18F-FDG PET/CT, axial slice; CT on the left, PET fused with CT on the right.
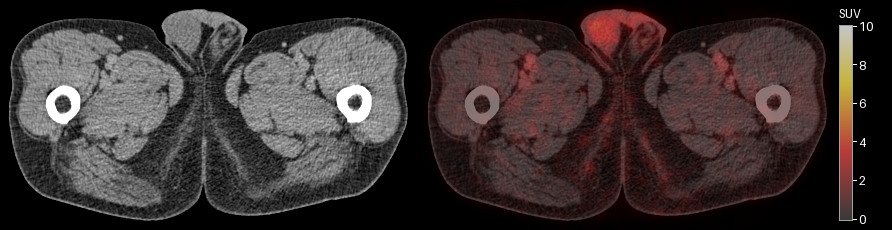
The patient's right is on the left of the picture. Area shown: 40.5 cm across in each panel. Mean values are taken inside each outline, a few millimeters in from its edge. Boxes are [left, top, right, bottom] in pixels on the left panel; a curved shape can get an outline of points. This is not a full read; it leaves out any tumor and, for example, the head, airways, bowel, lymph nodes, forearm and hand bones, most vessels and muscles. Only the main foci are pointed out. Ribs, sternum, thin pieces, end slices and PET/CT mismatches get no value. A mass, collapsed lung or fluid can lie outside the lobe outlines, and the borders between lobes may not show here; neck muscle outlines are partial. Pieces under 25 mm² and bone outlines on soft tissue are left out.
Level of the upper thighs, below the pelvic bones.
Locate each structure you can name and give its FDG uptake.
| Structure | Location | Uptake |
|---|---|---|
| left gluteus maximus | [294, 142, 346, 180] | SUVmean about 0.6 |
| right gluteus maximus | [60, 144, 141, 200] | SUVmean about 0.5 |
| left femur | [336, 85, 371, 122] | SUVmean about 0.8 |
| right femur | [46, 85, 79, 123] | SUVmean about 0.6 |